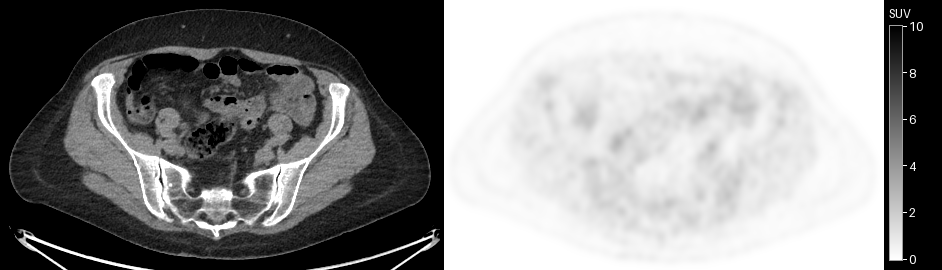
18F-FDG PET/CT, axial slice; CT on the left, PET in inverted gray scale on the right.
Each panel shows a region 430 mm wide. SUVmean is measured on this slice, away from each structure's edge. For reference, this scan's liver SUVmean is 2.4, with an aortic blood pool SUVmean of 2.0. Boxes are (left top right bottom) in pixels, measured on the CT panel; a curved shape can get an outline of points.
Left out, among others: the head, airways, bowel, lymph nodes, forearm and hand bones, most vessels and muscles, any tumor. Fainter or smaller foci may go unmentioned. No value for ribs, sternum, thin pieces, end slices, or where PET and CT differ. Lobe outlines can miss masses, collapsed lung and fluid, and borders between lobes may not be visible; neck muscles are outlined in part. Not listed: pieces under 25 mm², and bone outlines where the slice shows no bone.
Pelvic level.
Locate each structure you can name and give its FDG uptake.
The right iliac artery is at (177 131 183 140). Left iliac vein: (257 147 273 162). Right iliac vein at (165 141 178 154). Right deep back muscles: (184 224 207 234). Left gluteus maximus, outline 343,184 349,189 339,199 286,228 274,230 304,204, SUVmean 0.8. The right gluteus maximus is at outline 87,172 127,193 169,229 142,221 89,188 80,178, SUVmean 0.8. The left gluteus medius is at outline 355,108 359,108 366,118 371,145 369,158 359,168 299,202 297,197 305,176 332,146 346,136, SUVmean 0.9. Right gluteus medius (65 107 139 194): SUVmean 0.9. Right gluteus minimus: (88 94 109 136). Left iliacus outline 327,98 333,110 328,133 307,153 294,160 285,160 283,155 318,127: SUVmean 0.9. The left psoas is at (268 115 291 145), SUVmean 1.0. Right iliopsoas (111 105 178 154): SUVmean 0.8. The left ilium is at outline 332,83 348,88 342,126 307,164 289,212 277,222 266,225 264,222 277,206 274,196 278,168 310,155 332,126 334,106 329,90, SUVmean 1.7. Right ilium outline 101,74 111,74 113,79 109,91 109,114 119,134 136,151 158,158 160,196 166,219 156,216 147,207 132,157 99,117 92,81: SUVmean 1.6. Sacrum (160 161 278 223) and (195 221 235 236): SUVmean 1.4.